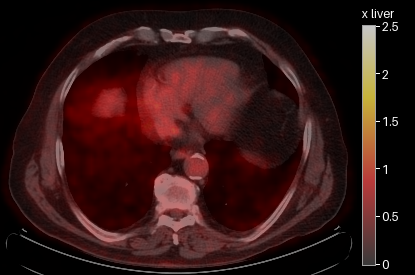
PET/CT with FDG, axial view; PET fused with CT.
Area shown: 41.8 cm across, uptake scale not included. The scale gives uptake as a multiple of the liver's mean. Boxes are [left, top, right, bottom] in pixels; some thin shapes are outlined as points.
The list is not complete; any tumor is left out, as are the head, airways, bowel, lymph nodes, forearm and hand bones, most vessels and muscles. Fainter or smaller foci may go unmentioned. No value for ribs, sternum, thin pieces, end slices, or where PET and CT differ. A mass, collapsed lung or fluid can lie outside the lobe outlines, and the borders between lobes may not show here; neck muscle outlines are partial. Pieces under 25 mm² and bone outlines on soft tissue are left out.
Level of the lung bases and upper abdomen.
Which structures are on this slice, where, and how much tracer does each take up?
Structures:
Liver: [100, 91, 122, 112]
Left lower lobe: [204, 141, 301, 230]; mean uptake 0.3 times the liver's
Right lower lobe: [63, 73, 169, 229]; mean uptake 0.4 times the liver's
Right middle lobe: outline 113,54 128,54 139,66 132,90 136,119 127,115 131,97 121,80 116,74 106,72 91,77 84,104 64,121 65,99 74,81 92,64; mean uptake 0.3 times the liver's
Left upper lobe: outline 264,57 290,81 296,98 270,83
Myocardium: [191, 73, 246, 134]; mean uptake 0.4 times the liver's
Right atrium: [143, 80, 182, 133]; mean uptake 0.7 times the liver's
Left ventricle: [200, 93, 230, 123]
Right ventricle: [164, 57, 237, 102]; mean uptake 0.6 times the liver's
Aorta: [183, 154, 208, 177]; mean uptake 0.7 times the liver's
Inferior vena cava: [158, 126, 175, 136]
Left deep back muscles: [181, 230, 217, 252]; mean uptake 0.3 times the liver's
Right deep back muscles: [134, 228, 170, 248]; mean uptake 0.3 times the liver's
Sternum: [167, 33, 191, 43]
Vertebrae (parts of three levels): [167, 176, 194, 198] and [158, 192, 192, 210] and [184, 216, 192, 219] and [151, 219, 193, 232] and [173, 234, 177, 244]
Right ribs: [95, 48, 101, 55] and [60, 70, 75, 101] and [56, 141, 63, 175] and [156, 204, 160, 216] and outline 78,212 102,231 129,236 119,240 101,239 79,220 76,215
Left ribs: [283, 68, 300, 89] and [302, 122, 310, 159] and outline 291,190 293,190 292,194 284,208 263,232 248,241 239,240 250,236 267,221 and [195, 206, 204, 225]